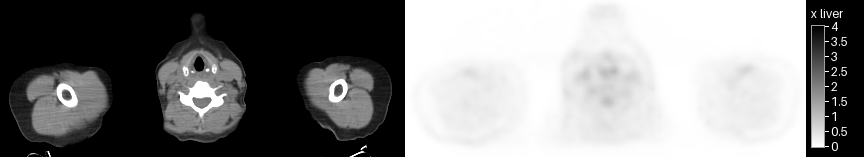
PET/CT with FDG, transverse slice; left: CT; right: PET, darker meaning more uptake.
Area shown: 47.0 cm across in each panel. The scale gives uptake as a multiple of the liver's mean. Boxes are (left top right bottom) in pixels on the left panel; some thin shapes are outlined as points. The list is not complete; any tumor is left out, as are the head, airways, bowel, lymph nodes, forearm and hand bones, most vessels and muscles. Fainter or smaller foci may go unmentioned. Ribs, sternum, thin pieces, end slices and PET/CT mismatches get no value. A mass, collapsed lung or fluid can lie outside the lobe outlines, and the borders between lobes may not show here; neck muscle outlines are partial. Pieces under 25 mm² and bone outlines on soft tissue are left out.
Middle of the neck.
Left humerus, (329 78 347 101), mean uptake 0.3 times the liver's. Right humerus, (57 83 76 106), mean uptake 0.3 times the liver's. The cervical vertebrae (parts of two levels) are at (196 82 205 85) and (179 84 225 115).